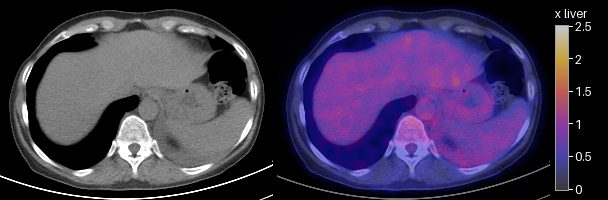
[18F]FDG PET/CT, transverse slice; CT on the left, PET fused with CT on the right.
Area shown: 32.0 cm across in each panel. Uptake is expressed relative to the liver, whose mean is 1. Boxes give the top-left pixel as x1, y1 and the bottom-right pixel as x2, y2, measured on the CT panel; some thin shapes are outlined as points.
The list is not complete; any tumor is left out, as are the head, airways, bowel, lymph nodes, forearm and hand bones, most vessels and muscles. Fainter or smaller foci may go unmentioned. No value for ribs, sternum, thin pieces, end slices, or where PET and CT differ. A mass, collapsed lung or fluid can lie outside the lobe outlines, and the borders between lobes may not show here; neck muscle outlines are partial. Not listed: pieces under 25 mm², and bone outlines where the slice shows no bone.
Level of the lung bases and upper abdomen.
Liver, x1=37 y1=30 x2=204 y2=143, here 0.9 times the whole liver's mean. Left lower lobe: x1=163 y1=136 x2=178 y2=149. Right lower lobe, outline 47,52 54,53 36,82 32,113 37,128 51,143 60,146 80,143 96,128 111,104 133,95 137,97 135,107 124,111 119,118 108,151 99,161 82,169 73,169 47,156 38,147 29,128 27,81 38,59, mean uptake 0.5 times the liver's. Right middle lobe at x1=49 y1=34 x2=94 y2=52. Left upper lobe: x1=211 y1=38 x2=231 y2=48. Spleen x1=168 y1=99 x2=249 y2=152: mean uptake 0.8 times the liver's. The stomach is at x1=161 y1=82 x2=215 y2=122, mean uptake 0.8 times the liver's. Aorta, x1=138 y1=99 x2=158 y2=119, mean uptake 0.9 times the liver's. The inferior vena cava is at x1=111 y1=84 x2=133 y2=98, mean uptake 0.7 times the liver's. Left deep back muscles, x1=139 y1=160 x2=178 y2=181, mean uptake 0.4 times the liver's. Right deep back muscles, x1=92 y1=159 x2=130 y2=181, mean uptake 0.4 times the liver's. The vertebrae (parts of two levels) are at x1=117 y1=116 x2=150 y2=155 and x1=122 y1=156 x2=143 y2=173, mean uptake 1.0 times the liver's. Right ribs at x1=53 y1=32 x2=66 y2=42 and x1=22 y1=65 x2=31 y2=83 and x1=23 y1=103 x2=27 y2=124 and x1=109 y1=141 x2=117 y2=155 and x1=33 y1=144 x2=55 y2=166 and x1=74 y1=169 x2=92 y2=175. Left ribs at x1=234 y1=44 x2=246 y2=58 and x1=251 y1=82 x2=256 y2=98 and x1=237 y1=119 x2=251 y2=144 and x1=152 y1=141 x2=162 y2=157 and x1=181 y1=164 x2=211 y2=174.